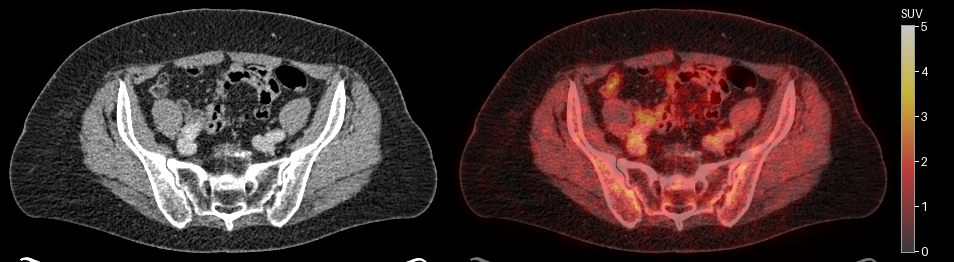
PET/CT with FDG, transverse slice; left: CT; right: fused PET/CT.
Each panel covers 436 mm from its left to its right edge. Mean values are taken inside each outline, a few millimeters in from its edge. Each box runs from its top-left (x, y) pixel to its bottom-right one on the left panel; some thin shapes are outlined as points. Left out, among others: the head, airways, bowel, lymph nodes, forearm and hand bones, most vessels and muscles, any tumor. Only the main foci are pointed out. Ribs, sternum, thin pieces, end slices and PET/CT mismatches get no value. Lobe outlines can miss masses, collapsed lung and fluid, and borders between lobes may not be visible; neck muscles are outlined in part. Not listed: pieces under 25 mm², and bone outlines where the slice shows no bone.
Pelvis.
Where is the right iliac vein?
At (177, 139) to (193, 153).
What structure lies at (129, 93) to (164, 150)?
Right iliacus, SUVmean 1.3.
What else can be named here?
Left deep back muscles: (239, 216) to (261, 227)
Right iliac artery: (182, 124) to (199, 138)
Right ilium: outline (120, 82) (127, 91) (134, 135) (143, 147) (164, 156) (165, 167) (190, 208) (190, 220) (182, 227) (172, 224) (163, 214) (145, 165) (120, 133) (117, 124); SUVmean 1.8
Left ilium: outline (340, 81) (344, 87) (341, 126) (313, 159) (295, 212) (281, 226) (272, 224) (268, 210) (282, 190) (288, 158) (319, 137) (328, 121); SUVmean 1.7
Left iliacus: outline (333, 78) (338, 79) (338, 87) (327, 121) (315, 140) (300, 146) (297, 141) (311, 123) (323, 91); SUVmean 1.2
Right deep back muscles: (197, 215) to (222, 227)
Left gluteus minimus: outline (353, 85) (361, 90) (355, 121) (345, 137) (328, 146) (342, 126) (346, 90); SUVmean 1.2
Left iliac artery: (272, 130) to (284, 141)
Left iliac vein: (252, 136) to (276, 152); SUVmean 2.1
Right psoas: (152, 101) to (182, 137); SUVmean 1.2
Left gluteus maximus: (303, 174) to (367, 215); SUVmean 0.9
Right gluteus maximus: outline (103, 181) (122, 185) (142, 196) (155, 208) (158, 218) (149, 218) (112, 194) (103, 186); SUVmean 1.0
Right gluteus minimus: (103, 87) to (127, 150); SUVmean 1.2
Left gluteus medius: (308, 90) to (378, 192); SUVmean 1.3
Right gluteus medius: outline (95, 98) (101, 102) (99, 110) (108, 140) (144, 171) (150, 194) (143, 194) (118, 178) (95, 172) (86, 164) (82, 150) (82, 121) (86, 108); SUVmean 1.2
Sacrum: (168, 159) to (287, 229) and (237, 153) to (244, 157); SUVmean 1.4
Left psoas: (279, 99) to (308, 132); SUVmean 1.6